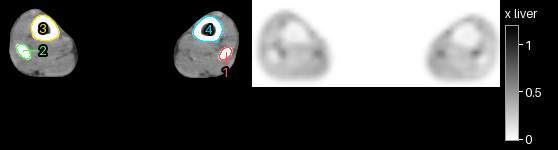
18F-FDG PET/CT, axial slice; left: CT; right: PET, darker meaning more uptake.
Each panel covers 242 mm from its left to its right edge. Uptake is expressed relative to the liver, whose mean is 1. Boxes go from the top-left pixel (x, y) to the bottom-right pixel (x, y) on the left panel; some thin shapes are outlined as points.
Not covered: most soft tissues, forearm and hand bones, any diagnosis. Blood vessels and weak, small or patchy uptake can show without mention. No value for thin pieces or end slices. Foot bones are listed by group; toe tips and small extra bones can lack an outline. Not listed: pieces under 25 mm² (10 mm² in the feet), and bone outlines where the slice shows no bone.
Lower legs.
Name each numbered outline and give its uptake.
1: left fibula
2: right fibula
3: right tibia, mean uptake 0.1 times the liver's
4: left tibia, mean uptake 0.1 times the liver's